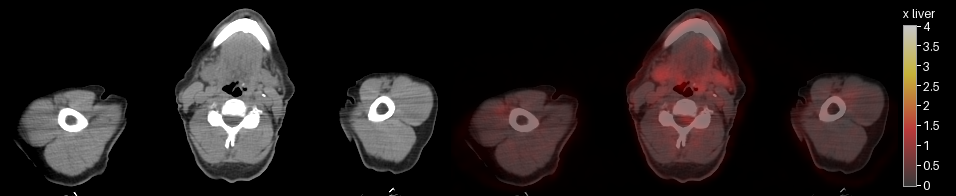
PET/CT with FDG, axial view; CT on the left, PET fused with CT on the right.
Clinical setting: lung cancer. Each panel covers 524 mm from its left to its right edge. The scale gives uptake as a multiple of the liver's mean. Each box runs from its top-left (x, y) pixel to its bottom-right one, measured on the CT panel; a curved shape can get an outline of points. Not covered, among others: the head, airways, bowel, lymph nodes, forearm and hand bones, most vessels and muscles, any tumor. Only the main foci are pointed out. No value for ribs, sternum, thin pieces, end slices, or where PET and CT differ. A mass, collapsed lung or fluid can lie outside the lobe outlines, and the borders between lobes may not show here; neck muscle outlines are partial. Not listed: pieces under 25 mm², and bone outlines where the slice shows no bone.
Level of the middle cervical spine.
Left humerus, (369, 96) to (394, 121), about 0.3 x liver. Right humerus, (58, 109) to (86, 131), about 0.3 x liver. Cervical vertebrae (parts of two levels): (224, 99) to (244, 114) and outline (212, 111) (220, 115) (221, 120) (230, 128) (236, 127) (252, 113) (257, 115) (257, 124) (254, 127) (240, 127) (234, 136) (233, 145) (230, 141) (226, 147) (226, 130) (208, 120).